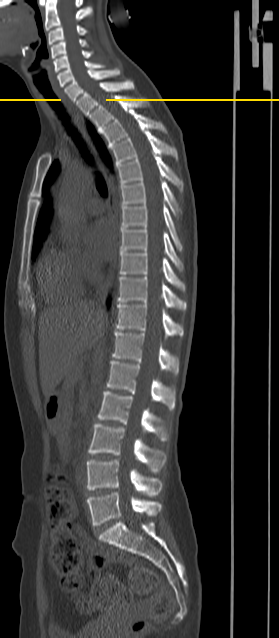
The yellow line on this side view shows where the following axial slice lies.
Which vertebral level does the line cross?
The line runs through the body of T1.
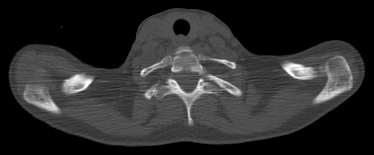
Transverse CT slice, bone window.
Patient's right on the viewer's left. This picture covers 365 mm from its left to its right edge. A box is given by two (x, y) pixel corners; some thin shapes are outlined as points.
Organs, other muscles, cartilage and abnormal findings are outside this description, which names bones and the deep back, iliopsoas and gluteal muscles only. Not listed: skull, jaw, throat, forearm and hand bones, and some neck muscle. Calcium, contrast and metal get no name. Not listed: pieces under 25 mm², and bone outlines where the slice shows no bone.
| Structure | Location |
|---|---|
| part of C7 | (175, 46)-(191, 53) |
| T1 | (172, 54)-(203, 73) |
| part of T2 | outline (167, 79) (174, 79) (185, 93) (194, 91) (198, 80) (203, 79) (217, 86) (220, 93) (202, 93) (196, 98) (189, 110) (192, 120) (189, 124) (189, 114) (180, 96) (175, 93) (167, 93) (161, 98) (155, 96) (159, 86) (169, 84) |
| left rib 1 | (214, 59)-(235, 69) |
| left rib 2 | (205, 72)-(241, 95) |
| right rib 1 | (140, 57)-(168, 76) |
| right rib 2 | (143, 84)-(159, 98) |
| left clavicle | (282, 61)-(325, 80) |
| right clavicle | (53, 74)-(92, 94) |
| left scapula | (314, 56)-(351, 104) |
| right scapula | (24, 68)-(59, 113) |
| left paraspinal muscles | (193, 96)-(217, 121) |
| right paraspinal muscles | (158, 96)-(183, 119) |